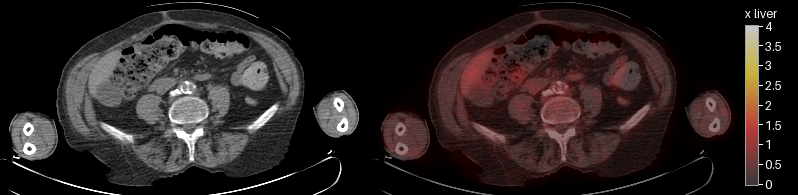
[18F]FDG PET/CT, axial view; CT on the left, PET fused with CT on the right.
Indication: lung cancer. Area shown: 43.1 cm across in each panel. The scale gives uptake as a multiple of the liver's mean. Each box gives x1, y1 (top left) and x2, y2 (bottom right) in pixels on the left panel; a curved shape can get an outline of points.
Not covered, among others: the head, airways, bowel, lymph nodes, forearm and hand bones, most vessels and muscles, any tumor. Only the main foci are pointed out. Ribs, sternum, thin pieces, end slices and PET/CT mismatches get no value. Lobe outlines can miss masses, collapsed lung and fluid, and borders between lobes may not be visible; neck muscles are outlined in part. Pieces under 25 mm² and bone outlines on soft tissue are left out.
Lower abdomen, at the iliac crests.
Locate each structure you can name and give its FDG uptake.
Liver, x1=88 y1=50 x2=121 y2=95, mean uptake on this slice 0.9 times the whole liver's mean. Aorta at x1=184 y1=85 x2=188 y2=89. The left deep back muscles are at x1=197 y1=136 x2=244 y2=165, mean uptake 0.3 times the liver's. The right deep back muscles are at x1=135 y1=141 x2=186 y2=171, mean uptake 0.3 times the liver's. The left psoas is at x1=209 y1=87 x2=228 y2=116, mean uptake 0.3 times the liver's. The right psoas is at x1=137 y1=95 x2=161 y2=123, mean uptake 0.5 times the liver's. Left ilium at outline 274,105 276,105 275,111 262,125 255,129 249,127. Right ilium: x1=105 y1=125 x2=131 y2=140. Vertebra, x1=169 y1=97 x2=208 y2=123 and outline 198,129 201,129 202,134 194,141 192,159 190,159 188,145 183,138 177,135 177,132 182,131 191,135, mean uptake 0.6 times the liver's.